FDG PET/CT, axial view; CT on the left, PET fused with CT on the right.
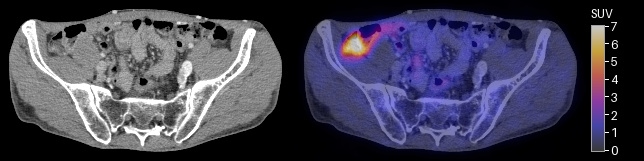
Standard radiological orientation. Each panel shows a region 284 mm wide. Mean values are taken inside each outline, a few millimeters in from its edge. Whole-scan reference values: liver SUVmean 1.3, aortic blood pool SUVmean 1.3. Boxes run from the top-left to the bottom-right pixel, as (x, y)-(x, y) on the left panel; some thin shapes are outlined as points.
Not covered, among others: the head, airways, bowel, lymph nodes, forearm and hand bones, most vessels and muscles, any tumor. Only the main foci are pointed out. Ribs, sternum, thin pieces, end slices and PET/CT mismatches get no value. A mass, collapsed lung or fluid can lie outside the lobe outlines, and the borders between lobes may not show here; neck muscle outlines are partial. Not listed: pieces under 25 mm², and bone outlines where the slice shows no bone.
Pelvis.
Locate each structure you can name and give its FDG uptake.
[{"structure": "left iliac vein", "location": "(180, 61)-(192, 75)"}, {"structure": "right iliac vein", "location": "(96, 61)-(105, 74)"}, {"structure": "left paraspinal muscles", "location": "(147, 136)-(169, 149)"}, {"structure": "right paraspinal muscles", "location": "(113, 133)-(137, 146)"}, {"structure": "left gluteus maximus", "location": "outline (253, 105) (259, 109) (248, 120) (189, 143) (207, 122)", "uptake": "mean SUV 0.7"}, {"structure": "right gluteus maximus", "location": "outline (35, 110) (43, 110) (74, 122) (85, 130) (88, 140) (73, 137) (38, 117)", "uptake": "mean SUV 0.6"}, {"structure": "left gluteus medius", "location": "outline (266, 44) (274, 50) (277, 64) (276, 80) (268, 94) (260, 100) (235, 104) (207, 117) (216, 99) (257, 71)", "uptake": "mean SUV 0.7"}, {"structure": "right gluteus medius", "location": "(10, 53)-(77, 118)", "uptake": "mean SUV 0.7"}, {"structure": "left gluteus minimus", "location": "outline (258, 35) (265, 39) (259, 64) (239, 83) (226, 87) (243, 71) (250, 58) (253, 38)", "uptake": "mean SUV 0.6"}, {"structure": "right gluteus minimus", "location": "(21, 39)-(49, 80)"}, {"structure": "left iliopsoas muscle", "location": "(190, 27)-(246, 78)", "uptake": "mean SUV 0.8"}, {"structure": "right iliopsoas muscle", "location": "(41, 41)-(99, 81)", "uptake": "mean SUV 0.8"}, {"structure": "left iliac bone", "location": "outline (247, 28) (252, 28) (254, 35) (242, 71) (215, 93) (194, 132) (182, 141) (176, 141) (176, 132) (189, 109) (193, 85) (219, 76) (233, 63)", "uptake": "mean SUV 1.1"}, {"structure": "right iliac bone", "location": "outline (30, 19) (34, 21) (38, 51) (52, 71) (73, 84) (91, 85) (95, 109) (108, 129) (103, 123) (103, 132) (109, 138) (106, 143) (96, 140) (87, 131) (66, 88) (33, 61) (21, 27)", "uptake": "mean SUV 1.0"}, {"structure": "sacrum", "location": "(93, 87)-(189, 143)", "uptake": "mean SUV 1.0"}]
Further areas of uptake in the abdomen or pelvis: (47, 33)-(73, 55); peak above the display maximum of SUV 7.